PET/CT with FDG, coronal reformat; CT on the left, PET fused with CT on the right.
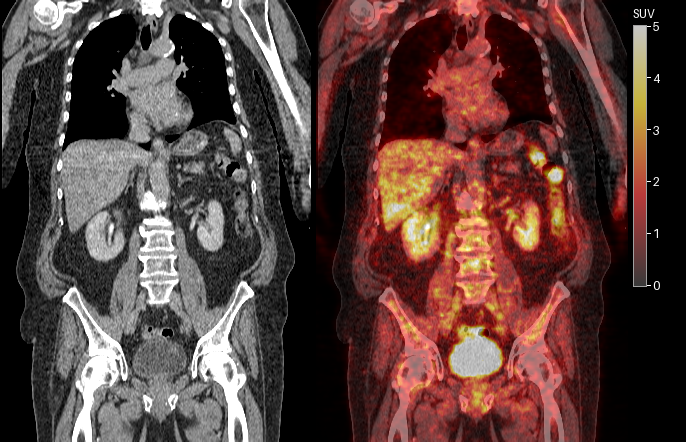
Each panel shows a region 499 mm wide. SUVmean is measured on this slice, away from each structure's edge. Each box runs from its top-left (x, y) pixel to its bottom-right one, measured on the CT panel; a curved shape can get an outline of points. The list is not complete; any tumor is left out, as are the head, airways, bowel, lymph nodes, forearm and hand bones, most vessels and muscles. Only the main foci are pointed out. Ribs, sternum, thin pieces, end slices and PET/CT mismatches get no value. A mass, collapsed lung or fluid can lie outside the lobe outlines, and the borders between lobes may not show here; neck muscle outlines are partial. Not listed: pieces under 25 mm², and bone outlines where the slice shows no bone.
The plane lies in the middle of the trunk.
Left adrenal: (176, 172) to (189, 186). Right adrenal at (124, 170) to (134, 192). Bladder, (132, 343) to (184, 375), peak above the display maximum of SUV 5. Left kidney, (197, 200) to (223, 250), mean SUV 3.4. Right kidney (85, 210) to (123, 261) and (113, 210) to (119, 216): mean SUV 3.4. The liver is at (61, 140) to (133, 231) and (140, 152) to (149, 166), mean SUV 2.6 outside the focus. Lower lobe of the left lung, (188, 101) to (234, 128) and (166, 137) to (176, 141), mean SUV 0.3. Lower lobe of the right lung (63, 105) to (126, 147) and (143, 144) to (149, 149): mean SUV 0.6. Middle lobe of the right lung (70, 81) to (125, 109): mean SUV 0.6. Upper lobe of the left lung, (169, 15) to (229, 111), mean SUV 0.5. Upper lobe of the right lung (71, 15) to (134, 83): mean SUV 0.5. Pancreas, (188, 161) to (203, 173), mean SUV 1.5. Spleen at (223, 127) to (240, 153). Stomach with its contents (169, 131) to (207, 156): mean SUV 1.0. Heart muscle (169, 101) to (193, 128): mean SUV 1.4. Left atrium, (132, 86) to (178, 123), mean SUV 1.8. Right atrium (129, 112) to (143, 126): mean SUV 1.2. Left ventricle at (171, 107) to (180, 121). Aorta (149, 161) to (168, 203) and (150, 39) to (171, 55): mean SUV 1.7. Left iliac artery at (185, 315) to (190, 327). The right iliac artery is at (124, 309) to (135, 332). Left iliac vein, outline (171, 290) (177, 292) (180, 298) (182, 312) (189, 324) (189, 334) (186, 334) (183, 327) (183, 318) (169, 304) (169, 292), mean SUV 2.3. The right iliac vein is at (135, 290) to (144, 317) and (130, 324) to (135, 332). IVC (129, 118) to (149, 164): mean SUV 1.4. The portal or splenic vein is at (183, 165) to (187, 169). The pulmonary artery is at (122, 60) to (172, 85), mean SUV 1.8. Left gluteus medius, (241, 300) to (254, 357), mean SUV 1.3. The right gluteus medius is at (57, 315) to (74, 362), mean SUV 1.2. Left gluteus minimus, (230, 313) to (245, 360), mean SUV 1.0. Right gluteus minimus (73, 313) to (85, 360): mean SUV 1.2. Left iliopsoas muscle, outline (179, 230) (182, 234) (185, 252) (194, 262) (201, 275) (205, 308) (212, 309) (216, 305) (226, 302) (230, 292) (234, 290) (234, 299) (228, 310) (203, 334) (197, 332) (183, 306) (177, 263) (179, 249) (175, 241), mean SUV 1.6. Right iliopsoas muscle outline (132, 234) (135, 234) (138, 240) (137, 250) (135, 251) (139, 270) (137, 289) (135, 290) (128, 317) (123, 322) (118, 338) (115, 340) (94, 321) (85, 303) (91, 305) (101, 315) (110, 314) (115, 279) (127, 257) (129, 240) and (92, 397) to (97, 405): mean SUV 1.9. Left iliac bone and acetabulum, outline (241, 281) (245, 281) (246, 286) (252, 290) (252, 295) (241, 303) (232, 317) (227, 333) (229, 351) (227, 355) (211, 353) (203, 360) (197, 360) (196, 375) (193, 377) (191, 363) (197, 341) (211, 330) (229, 310), mean SUV 1.7. The left pubis is at (168, 393) to (176, 409), mean SUV 1.6. Right iliac bone and acetabulum, outline (71, 287) (76, 288) (79, 299) (88, 314) (93, 318) (93, 321) (120, 346) (126, 363) (126, 379) (122, 379) (119, 366) (115, 366) (109, 360) (92, 359) (92, 356) (89, 355) (89, 339) (82, 320) (76, 311) (67, 302) (63, 301) (63, 296), mean SUV 1.8. Right pubis: (143, 395) to (151, 411). The right clavicle is at (80, 0) to (87, 1). The left femur is at (200, 352) to (247, 441), mean SUV 1.1. The right femur is at (72, 356) to (117, 441), mean SUV 1.1. Left humerus outline (238, 0) (267, 0) (266, 18) (270, 35) (285, 83) (295, 101) (301, 128) (286, 102) (268, 60) (253, 35) (249, 22) (239, 8): mean SUV 0.9. The right humerus is at (34, 0) to (57, 23), mean SUV 0.7. Left scapula at (222, 0) to (231, 6). Right scapula, (51, 0) to (81, 29), mean SUV 1.3. The vertebrae (parts of 7 levels) are at (136, 0) to (162, 10) and (143, 9) to (158, 14) and (146, 191) to (152, 203) and (143, 217) to (168, 224) and (140, 227) to (173, 250) and (139, 255) to (175, 276) and (141, 279) to (177, 302), mean SUV 2.9. Right ribs at (110, 9) to (120, 18) and (89, 22) to (98, 29) and (76, 41) to (81, 48) and (68, 58) to (73, 65) and (66, 73) to (71, 81) and (65, 92) to (70, 100) and (63, 112) to (67, 121) and (59, 135) to (64, 145) and (57, 161) to (61, 169) and (57, 189) to (61, 198) and (58, 217) to (62, 224). The left ribs are at (185, 13) to (194, 20) and (202, 22) to (212, 31) and (218, 37) to (224, 46) and (225, 54) to (229, 61) and (227, 67) to (231, 76) and (229, 84) to (234, 95) and (233, 103) to (239, 113) and (240, 125) to (246, 138) and (247, 152) to (250, 162) and (251, 180) to (254, 192) and (256, 215) to (257, 220).
Increased uptake in or close to the bladder lies at (134, 326) to (184, 375); peak above the display maximum of SUV 5. Increased uptake in or close to the left kidney lies at (202, 223) to (216, 244); peak above the display maximum of SUV 5. Increased uptake in or close to the right kidney lies at (90, 217) to (120, 252), (95, 210) to (100, 214) and (104, 234) to (113, 250); highest among them: peak above the display maximum of SUV 5.
Focal uptake in the lower chest or upper abdomen, left of the midline, at (214, 152) to (227, 162): peak above the display maximum of SUV 5. Focal uptake in the lower chest or upper abdomen, left of the midline, at (231, 169) to (245, 181): peak above the display maximum of SUV 5. Focal uptake over the liver, at (70, 202) to (93, 218): peak above the display maximum of SUV 5.
There is also increased uptake at (236, 215) to (242, 224) (SUV up to 4.7 here), outside the named organs.